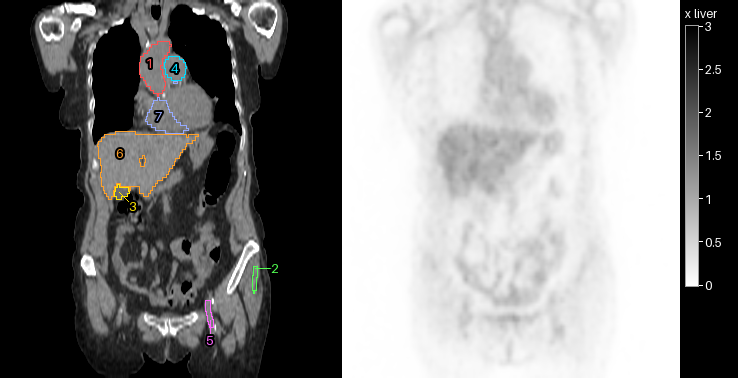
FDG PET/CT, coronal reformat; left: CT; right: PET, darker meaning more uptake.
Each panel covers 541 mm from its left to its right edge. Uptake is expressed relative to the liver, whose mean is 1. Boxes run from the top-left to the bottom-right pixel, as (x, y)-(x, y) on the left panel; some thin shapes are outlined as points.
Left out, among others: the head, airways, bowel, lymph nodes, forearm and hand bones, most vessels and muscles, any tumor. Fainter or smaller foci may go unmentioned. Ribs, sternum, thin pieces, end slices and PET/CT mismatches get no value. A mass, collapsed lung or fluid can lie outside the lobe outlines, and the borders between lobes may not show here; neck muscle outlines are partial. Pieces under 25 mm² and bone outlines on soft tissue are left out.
The plane lies in the front part of the trunk.
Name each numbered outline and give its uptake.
1: aorta, about 0.7 x liver
2: left gluteus medius
3: gallbladder, about 0.7 x liver
4: pulmonary artery, about 0.7 x liver
5: left external iliac or femoral vein
6: liver, here 0.9 times the whole liver's mean
7: right ventricle, about 0.6 x liver
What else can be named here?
Bladder: (166, 316)-(173, 318)
Lower lobe of the left lung: (215, 94)-(240, 133); about 0.2 x liver
Middle lobe of the right lung: (92, 87)-(135, 140); about 0.2 x liver
Upper lobe of the left lung: (169, 6)-(233, 96); about 0.1 x liver
Upper lobe of the right lung: (92, 22)-(138, 96); about 0.2 x liver
Pancreas: (164, 169)-(182, 186)
Stomach with its contents: (189, 134)-(213, 168); about 0.5 x liver
Heart muscle: outline (175, 84) (198, 84) (199, 87) (203, 87) (212, 103) (210, 124) (207, 124) (206, 127) (187, 127) (186, 124) (181, 124) (180, 121) (177, 121) (167, 102) (167, 97) (172, 96); about 0.7 x liver
Right atrium: (133, 84)-(152, 111); about 0.6 x liver
Left ventricle: (176, 87)-(207, 124) and (169, 91)-(171, 96); about 0.7 x liver
Left femoral artery: (215, 319)-(220, 330)
Left external iliac or femoral artery: (210, 294)-(213, 302)
Right external iliac or femoral artery: (117, 303)-(124, 324)
Right femoral vein: (125, 312)-(127, 321)
Left gluteus minimus: (240, 266)-(252, 293); about 0.2 x liver
Left iliopsoas muscle: (215, 266)-(235, 324); about 0.3 x liver
Right iliopsoas muscle: (98, 278)-(115, 315)
Left iliac bone: outline (249, 241) (257, 244) (257, 252) (253, 252) (249, 256) (238, 283) (233, 287) (232, 293) (228, 293) (229, 281) (233, 277) (243, 250); about 0.4 x liver
Left pubis: (169, 312)-(197, 333); about 0.5 x liver
Right pubis: (145, 316)-(167, 333)
Right iliac bone: (81, 256)-(95, 274); about 0.5 x liver
Left clavicle: (224, 0)-(241, 2)
Right clavicle: (65, 6)-(94, 15)
Left humerus: (248, 3)-(276, 36); about 0.2 x liver
Right humerus: (39, 16)-(63, 40); about 0.2 x liver
Left scapula: (232, 3)-(240, 15) and (252, 0)-(264, 2)
Right scapula: (53, 6)-(63, 18) and (71, 19)-(79, 30)
Right ribs: (113, 22)-(122, 27) and (99, 31)-(107, 36) and (90, 44)-(95, 52) and (88, 62)-(91, 68) and (88, 75)-(91, 86) and (90, 97)-(94, 111) and (89, 122)-(92, 133) and (92, 159)-(96, 165)
Left ribs: (193, 9)-(203, 15) and (211, 16)-(218, 21) and (222, 25)-(227, 30) and (227, 41)-(232, 49) and (232, 59)-(234, 68) and (232, 75)-(236, 90) and (235, 103)-(240, 115) and (240, 128)-(244, 149)